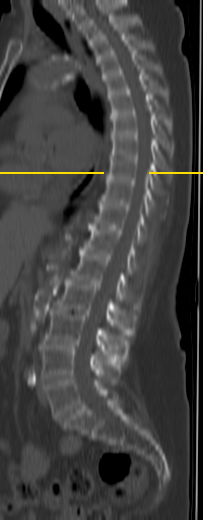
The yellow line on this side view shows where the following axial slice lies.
The slice is at T9.
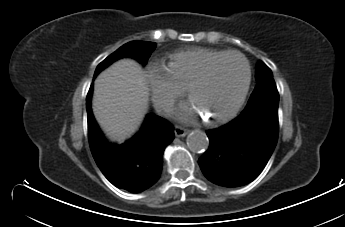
Axial CT, soft-tissue window.
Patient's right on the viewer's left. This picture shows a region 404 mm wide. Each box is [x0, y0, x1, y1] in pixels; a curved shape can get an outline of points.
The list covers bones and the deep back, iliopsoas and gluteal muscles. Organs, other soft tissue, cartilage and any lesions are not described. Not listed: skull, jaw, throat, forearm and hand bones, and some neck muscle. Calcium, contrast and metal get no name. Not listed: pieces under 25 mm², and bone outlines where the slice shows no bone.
Labeled structures:
- Part of T8: [181, 191, 184, 200]
- T9 vertebra: [160, 147, 205, 192]
- Left 6th rib: [264, 59, 275, 70]
- Left 7th rib: [277, 80, 282, 95]
- Left 8th rib: [278, 109, 282, 126]
- Left 9th rib: outline 271,158 272,160 269,168 255,185 242,193 229,193 240,190 253,182 260,175
- Right 6th rib: [93, 54, 105, 65]
- Right 7th rib: [82, 80, 89, 97]
- Right 8th rib: [83, 114, 86, 135]
- Right 9th rib: outline 100,174 119,191 131,195 144,196 137,199 128,199 120,196 104,182
- Sternum: [179, 34, 193, 40]
- Left deep back muscles: [187, 187, 206, 196]
- Right deep back muscles: [151, 188, 178, 202]